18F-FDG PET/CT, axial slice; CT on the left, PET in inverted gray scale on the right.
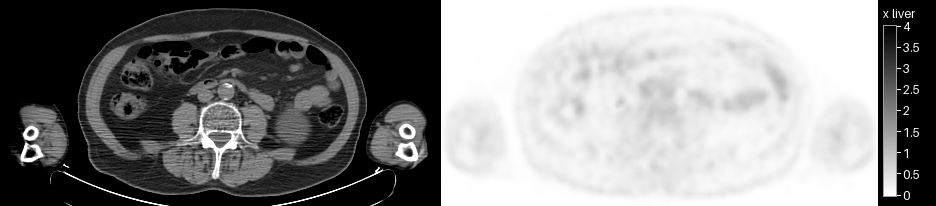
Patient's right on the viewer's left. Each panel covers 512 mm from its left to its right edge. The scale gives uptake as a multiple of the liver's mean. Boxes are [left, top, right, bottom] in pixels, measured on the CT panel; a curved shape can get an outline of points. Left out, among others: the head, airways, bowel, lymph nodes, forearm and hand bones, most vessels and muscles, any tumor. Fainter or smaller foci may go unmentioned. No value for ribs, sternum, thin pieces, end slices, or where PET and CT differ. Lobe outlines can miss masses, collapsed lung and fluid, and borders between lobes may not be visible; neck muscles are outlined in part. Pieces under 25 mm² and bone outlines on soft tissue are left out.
Abdomen.
Anatomy and uptake:
- Aorta: [217, 84, 234, 99]; mean uptake 0.9 times the liver's
- Inferior vena cava: [198, 89, 212, 101]
- Left deep back muscles: [223, 151, 269, 184]; mean uptake 0.3 times the liver's
- Right deep back muscles: [163, 149, 212, 182]; mean uptake 0.3 times the liver's
- Left psoas: [243, 106, 265, 142]; mean uptake 0.3 times the liver's
- Right psoas: [172, 104, 196, 138]; mean uptake 0.4 times the liver's
- Vertebra: outline 217,102 228,104 237,110 243,138 257,147 237,145 225,149 220,155 218,175 214,178 214,149 203,147 199,142 181,144 197,134 202,110; mean uptake 0.7 times the liver's